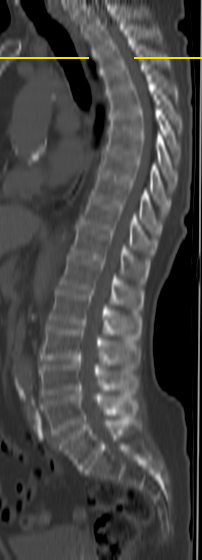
Sagittal CT along the spine; the yellow line, broken over the vertebra, marks the level of the next picture.
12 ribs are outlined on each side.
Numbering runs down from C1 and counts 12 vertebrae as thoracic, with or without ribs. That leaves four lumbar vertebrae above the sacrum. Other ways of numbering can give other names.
The line runs through the body of T3.
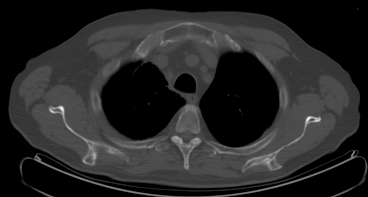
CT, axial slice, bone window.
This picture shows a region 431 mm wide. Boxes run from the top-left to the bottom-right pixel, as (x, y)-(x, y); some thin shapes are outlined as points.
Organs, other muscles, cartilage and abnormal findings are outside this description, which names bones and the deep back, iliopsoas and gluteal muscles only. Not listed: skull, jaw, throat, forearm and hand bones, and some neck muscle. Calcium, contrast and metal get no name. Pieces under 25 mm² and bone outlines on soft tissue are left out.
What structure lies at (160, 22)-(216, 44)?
Sternum.
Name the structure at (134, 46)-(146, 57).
Right 1st rib.
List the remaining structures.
Left scapula: outline (308, 116) (319, 117) (320, 120) (309, 123) (299, 139) (278, 153) (279, 168) (270, 169) (264, 164) (257, 164) (242, 169) (250, 158) (274, 151) (297, 138) (302, 133)
Left 2nd rib: (257, 53)-(274, 73)
Left 3rd rib: (280, 88)-(287, 108)
Right 3rd rib: (92, 92)-(100, 113)
Left 4th rib: outline (274, 131) (268, 143) (248, 154) (220, 153) (207, 142) (238, 149) (253, 145)
Right 2nd rib: (104, 61)-(118, 75)
Right 4th rib: (116, 140)-(158, 148)
Part of T4: (155, 143)-(167, 150) and (206, 148)-(214, 155) and (172, 136)-(180, 139) and (191, 138)-(199, 141)
Right deep back muscles: (154, 146)-(181, 166)
Right scapula: outline (59, 105) (64, 108) (66, 122) (77, 133) (118, 147) (126, 158) (109, 153) (99, 146) (94, 163) (84, 162) (82, 159) (87, 151) (85, 142) (66, 126) (59, 113) (49, 110) (50, 106)
T3 vertebra: (176, 106)-(199, 133) and outline (172, 138) (180, 140) (185, 144) (200, 141) (189, 152) (187, 157) (188, 167) (186, 169) (184, 167) (183, 154)
Left deep back muscles: (191, 148)-(215, 168)